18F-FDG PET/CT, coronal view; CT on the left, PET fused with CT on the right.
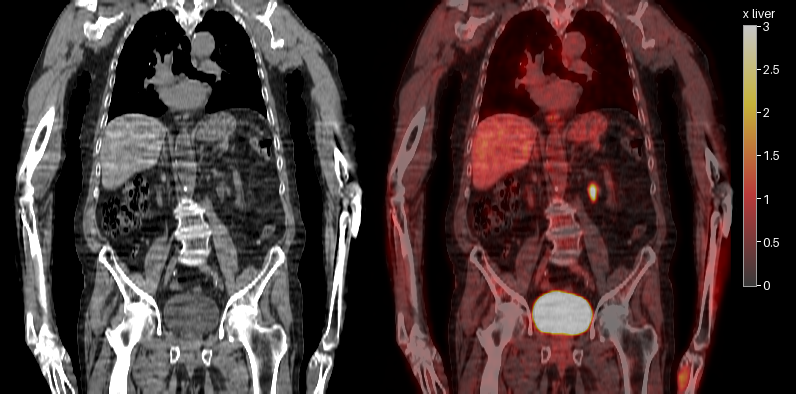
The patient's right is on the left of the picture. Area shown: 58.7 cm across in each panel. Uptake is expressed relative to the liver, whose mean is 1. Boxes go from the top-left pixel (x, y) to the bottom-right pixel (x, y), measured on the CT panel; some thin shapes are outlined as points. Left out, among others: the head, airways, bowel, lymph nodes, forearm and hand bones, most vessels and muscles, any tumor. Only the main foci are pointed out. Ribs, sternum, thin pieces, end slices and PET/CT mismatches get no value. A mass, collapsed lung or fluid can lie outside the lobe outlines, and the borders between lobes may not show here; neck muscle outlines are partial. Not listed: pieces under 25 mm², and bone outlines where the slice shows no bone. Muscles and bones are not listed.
The plane lies in the middle of the trunk.
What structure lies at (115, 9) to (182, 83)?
Right upper lobe, mean uptake 0.3 times the liver's.
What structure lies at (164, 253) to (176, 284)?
Right iliac vein.
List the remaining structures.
Stomach: (196, 113) to (236, 140); mean uptake 0.8 times the liver's
Left kidney: (234, 172) to (241, 205)
Pancreas: (217, 138) to (228, 152)
Portal and splenic vein: (213, 144) to (217, 149)
Aorta: (175, 131) to (195, 190) and (192, 31) to (214, 55); mean uptake 0.7 times the liver's
Left iliac vein: (199, 263) to (210, 274) and (218, 278) to (223, 290)
Urinary bladder: (164, 297) to (218, 334); peak above 3 times the liver's mean, the top of the scale
Right middle lobe: (109, 78) to (154, 115); mean uptake 0.3 times the liver's
Right lower lobe: (108, 94) to (164, 118); mean uptake 0.3 times the liver's
Left lower lobe: (206, 84) to (266, 115); mean uptake 0.3 times the liver's
Left adrenal gland: (200, 147) to (203, 158)
Left upper lobe: (196, 9) to (260, 90); mean uptake 0.2 times the liver's
Right adrenal gland: (163, 147) to (166, 155)
Liver: (100, 113) to (165, 190); mean uptake on this slice 1.1 times the whole liver's mean
Left atrium: (164, 81) to (200, 108); mean uptake 0.7 times the liver's
Pulmonary artery: (154, 69) to (172, 83) and (201, 63) to (219, 74); mean uptake 0.7 times the liver's
Further areas of uptake in the abdomen or pelvis: (219, 184) to (224, 199); peak above 3 times the liver's mean, the top of the scale.